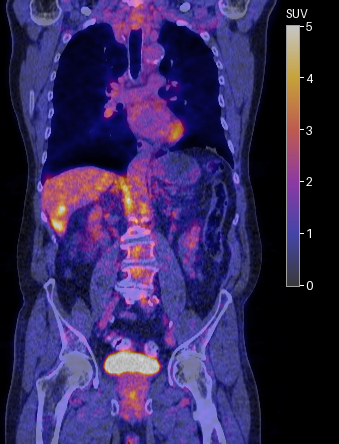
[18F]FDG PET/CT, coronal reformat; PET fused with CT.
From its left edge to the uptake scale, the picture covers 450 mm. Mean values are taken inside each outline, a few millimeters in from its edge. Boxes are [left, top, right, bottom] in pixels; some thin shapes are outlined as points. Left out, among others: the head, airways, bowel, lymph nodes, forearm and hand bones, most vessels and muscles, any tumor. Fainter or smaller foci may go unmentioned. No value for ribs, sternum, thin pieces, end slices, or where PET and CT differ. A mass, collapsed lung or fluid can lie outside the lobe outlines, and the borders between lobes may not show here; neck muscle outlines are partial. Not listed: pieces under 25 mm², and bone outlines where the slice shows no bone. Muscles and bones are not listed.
The plane lies in the middle of the trunk.
Left adrenal: [155, 182, 166, 196]. Right adrenal: [110, 178, 117, 192]. The bladder is at [104, 354, 158, 376], peak above the display maximum of SUV 5. Right kidney: [87, 204, 101, 233]. Liver [43, 167, 112, 235]: mean SUV 2.6. Lower lobe of the left lung, outline 203,118 209,122 215,131 215,140 224,144 226,142 227,149 231,154 232,166 222,154 218,153 214,143 212,145 208,143 207,145 204,141 204,145 195,145 193,143 192,145 177,147 177,142 181,141 184,136 184,127 194,126 195,122 and [155, 150, 161, 156], mean SUV 0.3. Lower lobe of the right lung [42, 103, 135, 183]: mean SUV 0.5. The upper lobe of the left lung is at [158, 22, 225, 143], mean SUV 0.5. The upper lobe of the right lung is at [53, 24, 126, 111], mean SUV 0.5. Pancreas at [184, 189, 194, 198]. Stomach with its contents [153, 152, 199, 184]: mean SUV 1.1. Right lobe of the thyroid: [124, 24, 127, 33]. Heart muscle, [169, 124, 180, 140], mean SUV 3.7. Left atrium [128, 103, 169, 138]: mean SUV 1.9. The aorta is at [126, 148, 150, 211] and [144, 43, 163, 61], mean SUV 2.2. Left iliac artery at [148, 296, 158, 304] and [169, 320, 171, 329]. Left iliac vein, [140, 300, 154, 312], mean SUV 1.9. The left external iliac vein is at [165, 330, 174, 346], mean SUV 2.0. Right iliac vein [99, 296, 118, 327]: mean SUV 1.9. Portal or splenic vein at [170, 189, 176, 194]. The pulmonary artery is at outline 150,77 160,77 162,85 156,89 151,89 138,100 113,104 115,97 121,96 128,90 145,88, mean SUV 1.9.
There is increased uptake at [122, 185, 130, 207], [51, 219, 61, 229] and [57, 206, 64, 214] (highest among them: peak above the display maximum of SUV 5).